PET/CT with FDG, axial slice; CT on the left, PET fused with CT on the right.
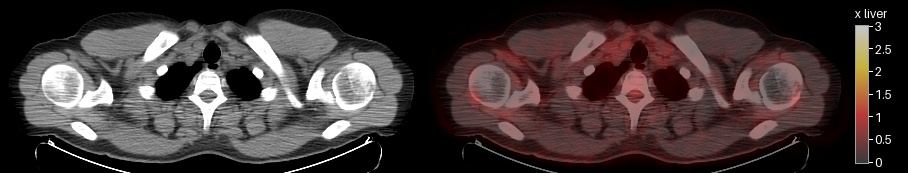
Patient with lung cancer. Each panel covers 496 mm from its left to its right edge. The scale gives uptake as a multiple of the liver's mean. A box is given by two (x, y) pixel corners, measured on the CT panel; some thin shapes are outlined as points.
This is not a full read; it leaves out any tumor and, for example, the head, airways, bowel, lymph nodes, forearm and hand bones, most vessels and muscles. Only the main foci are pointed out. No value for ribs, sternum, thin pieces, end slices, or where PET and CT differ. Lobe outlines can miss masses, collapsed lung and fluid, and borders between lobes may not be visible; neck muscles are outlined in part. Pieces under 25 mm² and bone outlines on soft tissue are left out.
Lower neck and top of the chest.
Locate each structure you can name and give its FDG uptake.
On this slice:
- Left upper lobe: (227, 69)-(260, 98)
- Right upper lobe: (157, 63)-(198, 98); mean uptake 0.3 times the liver's
- Left deep back muscles: (213, 107)-(239, 133); mean uptake 0.3 times the liver's
- Right deep back muscles: (176, 103)-(201, 132); mean uptake 0.3 times the liver's
- Left clavicle: (246, 36)-(280, 72) and (289, 93)-(300, 106); mean uptake 0.2 times the liver's
- Right clavicle: (146, 31)-(177, 59); mean uptake 0.3 times the liver's
- Left humerus: (332, 63)-(374, 110); mean uptake 0.2 times the liver's
- Right humerus: (42, 65)-(84, 107); mean uptake 0.2 times the liver's
- Left scapula: (306, 71)-(336, 105) and (323, 120)-(349, 137); mean uptake 0.3 times the liver's
- Right scapula: (76, 82)-(112, 107) and (72, 122)-(95, 139); mean uptake 0.3 times the liver's
- Vertebra: outline (207, 71) (218, 77) (221, 95) (225, 100) (214, 108) (205, 130) (202, 111) (189, 97) (195, 95) (203, 103) (209, 104) (218, 96) (212, 89) (195, 92) (199, 75); mean uptake 0.6 times the liver's
- Right ribs: (157, 66)-(166, 75) and (140, 86)-(153, 98)
- Left ribs: (253, 69)-(262, 78) and (260, 88)-(274, 100)